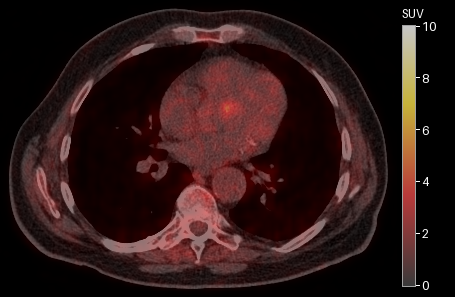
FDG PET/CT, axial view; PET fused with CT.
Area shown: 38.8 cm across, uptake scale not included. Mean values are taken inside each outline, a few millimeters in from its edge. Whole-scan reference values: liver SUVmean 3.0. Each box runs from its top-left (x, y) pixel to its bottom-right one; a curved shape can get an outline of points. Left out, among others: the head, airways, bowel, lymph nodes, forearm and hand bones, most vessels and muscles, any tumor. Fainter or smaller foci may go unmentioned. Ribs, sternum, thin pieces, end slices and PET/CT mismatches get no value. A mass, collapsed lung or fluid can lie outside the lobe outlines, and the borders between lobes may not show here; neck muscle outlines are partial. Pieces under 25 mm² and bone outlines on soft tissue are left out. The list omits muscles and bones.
The slice passes through the chest.
On this slice:
Left lower lobe: (230, 133) to (340, 240); SUVmean about 0.7, well below the liver
Right lower lobe: (68, 149) to (192, 242) and (158, 152) to (164, 157); SUVmean about 0.6, well below the liver
Right middle lobe: (70, 44) to (204, 158); SUVmean about 0.5, well below the liver
Left upper lobe: outline (234, 46) (264, 47) (303, 67) (326, 95) (337, 132) (308, 138) (281, 154) (265, 154) (270, 151) (287, 120) (290, 108) (287, 87) (263, 61) (242, 54); SUVmean about 0.5, well below the liver
Right upper lobe: (113, 52) to (152, 71)
Myocardium: outline (258, 72) (275, 73) (283, 81) (287, 109) (277, 134) (266, 146) (253, 151) (248, 144) (268, 128) (278, 109) (278, 92) (273, 84) (259, 83) (238, 108) (228, 108) (222, 103); SUVmean about 1.8, below the liver
Left atrium: (176, 127) to (247, 168); SUVmean about 1.5, below the liver
Right atrium: (159, 84) to (197, 135); SUVmean about 1.5, below the liver
Left ventricle: (216, 83) to (278, 143); SUVmean about 1.9, below the liver
Right ventricle: (187, 58) to (258, 102); SUVmean about 1.6, below the liver
Aorta: (211, 167) to (246, 202); SUVmean about 1.7, below the liver